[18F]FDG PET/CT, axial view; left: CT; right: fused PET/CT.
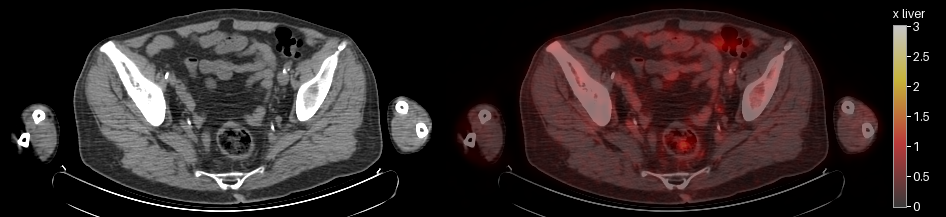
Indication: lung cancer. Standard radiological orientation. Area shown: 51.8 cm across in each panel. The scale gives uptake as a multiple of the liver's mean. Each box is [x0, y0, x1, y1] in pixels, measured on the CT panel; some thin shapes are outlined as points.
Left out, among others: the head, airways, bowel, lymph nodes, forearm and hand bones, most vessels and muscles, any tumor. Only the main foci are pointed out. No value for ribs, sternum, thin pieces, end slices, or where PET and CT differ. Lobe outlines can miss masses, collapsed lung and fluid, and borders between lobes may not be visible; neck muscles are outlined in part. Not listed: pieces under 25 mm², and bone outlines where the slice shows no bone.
Pelvic level.
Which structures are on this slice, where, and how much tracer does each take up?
Left external iliac artery at [283, 63, 290, 72]. Right external iliac artery at [165, 73, 169, 78]. The left external iliac vein is at [277, 72, 287, 84]. Right external iliac vein: [169, 75, 176, 85]. The left gluteus maximus is at [263, 119, 357, 183], mean uptake 0.2 times the liver's. Right gluteus maximus [103, 127, 197, 187]: mean uptake 0.3 times the liver's. Left gluteus medius, [311, 63, 362, 131], mean uptake 0.2 times the liver's. Right gluteus medius, [87, 68, 142, 131], mean uptake 0.3 times the liver's. Left gluteus minimus, outline 344,56 348,56 352,63 345,73 339,93 320,114 332,86 337,64, mean uptake 0.2 times the liver's. Right gluteus minimus outline 103,58 111,63 142,119 129,111 114,92 101,64: mean uptake 0.3 times the liver's. Left iliopsoas [290, 42, 334, 85]: mean uptake 0.2 times the liver's. The right iliopsoas is at [127, 53, 164, 87], mean uptake 0.3 times the liver's. Left ilium [296, 52, 338, 120] and [339, 43, 344, 50]: mean uptake 0.5 times the liver's. The right ilium is at outline 108,42 146,80 160,90 164,113 158,125 148,121 128,93 112,60 101,51 100,48, mean uptake 0.4 times the liver's. The sacrum is at outline 260,167 263,168 261,172 250,174 236,188 231,186 234,184 231,180 223,188 213,177 195,173 201,171 211,175 248,174.